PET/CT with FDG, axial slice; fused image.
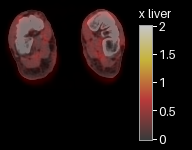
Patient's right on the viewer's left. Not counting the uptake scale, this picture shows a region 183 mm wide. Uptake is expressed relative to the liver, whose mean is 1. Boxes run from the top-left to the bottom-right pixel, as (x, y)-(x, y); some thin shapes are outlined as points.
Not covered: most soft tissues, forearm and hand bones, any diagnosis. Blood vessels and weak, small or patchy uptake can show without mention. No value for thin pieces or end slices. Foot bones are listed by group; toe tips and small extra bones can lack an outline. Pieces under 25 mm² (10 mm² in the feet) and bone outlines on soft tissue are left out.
The slice passes through the ankles or feet.
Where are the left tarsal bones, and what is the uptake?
At (87, 11)-(119, 54); mean uptake 0.1 times the liver's.
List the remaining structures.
Right tarsal bones: (16, 15)-(43, 54); mean uptake 0.1 times the liver's